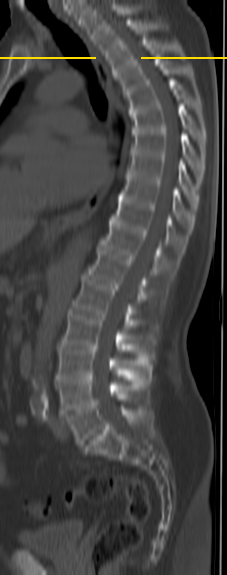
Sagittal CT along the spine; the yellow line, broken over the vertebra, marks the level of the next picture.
Level: T3.
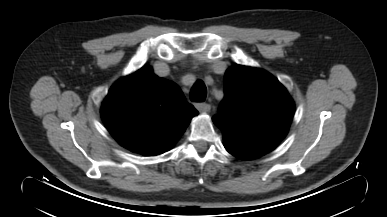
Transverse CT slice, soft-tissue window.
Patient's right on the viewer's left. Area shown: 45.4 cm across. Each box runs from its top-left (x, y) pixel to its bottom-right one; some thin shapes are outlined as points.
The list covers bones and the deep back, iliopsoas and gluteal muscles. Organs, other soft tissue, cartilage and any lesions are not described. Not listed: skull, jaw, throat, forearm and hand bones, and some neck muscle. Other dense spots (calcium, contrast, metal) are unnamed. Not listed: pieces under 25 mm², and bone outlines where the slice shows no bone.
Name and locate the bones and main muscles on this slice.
Anatomy:
- T3 vertebra: (189, 116) to (215, 141) and (193, 154) to (204, 165)
- Part of T4: (204, 145) to (227, 163) and (174, 145) to (195, 162)
- Left 1st rib: (234, 50) to (257, 66)
- Left 2nd rib: (278, 75) to (291, 88)
- Left 3rd rib: (294, 107) to (301, 122)
- Left 4th rib: (267, 136) to (293, 160) and (215, 138) to (229, 155)
- Right 1st rib: (124, 47) to (146, 74)
- Right 2nd rib: (93, 88) to (106, 104)
- Right 3rd rib: (95, 122) to (106, 137)
- Right 4th rib: outline (184, 144) (173, 157) (153, 163) (134, 162) (122, 156) (125, 154) (137, 157) (157, 156)
- Sternum: (161, 33) to (216, 52)
- Left clavicle: (207, 42) to (224, 58)
- Right clavicle: (156, 43) to (174, 59)
- Left scapula: outline (323, 111) (329, 112) (330, 116) (322, 124) (319, 139) (301, 161) (304, 170) (295, 174) (288, 167) (277, 168) (264, 177) (275, 164) (292, 163) (303, 156) (318, 135) (320, 114)
- Right scapula: outline (64, 122) (73, 124) (75, 141) (92, 159) (126, 160) (137, 170) (131, 166) (102, 165) (98, 177) (89, 176) (87, 171) (91, 163) (75, 145) (71, 132) (61, 126)
- Left deep back muscles: (205, 160) to (230, 179)
- Right deep back muscles: (168, 159) to (197, 179)